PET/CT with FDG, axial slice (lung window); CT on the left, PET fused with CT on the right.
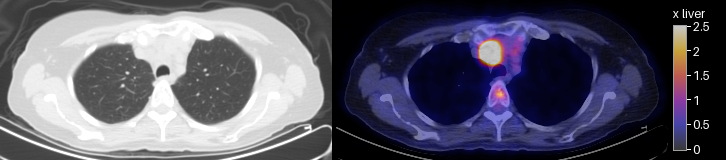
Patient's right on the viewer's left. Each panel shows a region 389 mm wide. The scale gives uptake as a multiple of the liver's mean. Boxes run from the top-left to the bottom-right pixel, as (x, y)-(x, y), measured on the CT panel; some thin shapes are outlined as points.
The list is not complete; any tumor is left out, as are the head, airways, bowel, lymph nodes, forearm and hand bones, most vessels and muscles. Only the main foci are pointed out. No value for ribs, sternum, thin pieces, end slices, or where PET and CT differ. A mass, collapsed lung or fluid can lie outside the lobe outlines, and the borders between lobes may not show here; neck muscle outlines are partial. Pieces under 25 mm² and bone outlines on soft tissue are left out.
Thoracic level.
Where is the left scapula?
Outline (271, 92) (277, 92) (278, 97) (271, 98) (268, 101) (265, 111) (256, 122) (242, 128) (238, 132) (236, 139) (226, 139) (244, 125) (253, 122) (260, 115) (264, 110) (267, 97).
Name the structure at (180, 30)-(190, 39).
Left clavicle.
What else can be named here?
Left paraspinal muscles: (167, 120)-(188, 136); about 0.3 x liver
Right scapula: outline (48, 94) (53, 94) (55, 96) (59, 110) (68, 121) (73, 122) (88, 131) (99, 132) (102, 137) (100, 138) (94, 136) (88, 138) (80, 138) (80, 129) (76, 125) (67, 122) (61, 116) (56, 104) (53, 101) (47, 101) (45, 99) (45, 96)
Right clavicle: (137, 33)-(148, 43)
Left ribs: (201, 29)-(212, 39) and (256, 58)-(260, 79) and (241, 93)-(256, 116) and (189, 121)-(211, 129)
Vertebra: (152, 82)-(172, 106) and outline (171, 112) (175, 115) (164, 126) (163, 140) (162, 131) (158, 122) (149, 116) (149, 114) (155, 113) (163, 116); about 1.2 x liver
Upper lobe of the left lung: (170, 35)-(255, 124); about 0.1 x liver
Right paraspinal muscles: (135, 120)-(159, 136); about 0.3 x liver
Sternum: (164, 21)-(186, 35) and (142, 24)-(162, 36)
Upper lobe of the right lung: (73, 43)-(154, 124); about 0.2 x liver
Right ribs: (85, 46)-(94, 56) and (68, 77)-(73, 95) and (81, 112)-(99, 125)
A focus of increased uptake lies in the chest, near the midline, next to the upper lobe of the right lung and the right clavicle, at (142, 39)-(167, 66); peak above the display maximum of 2.5 x liver.